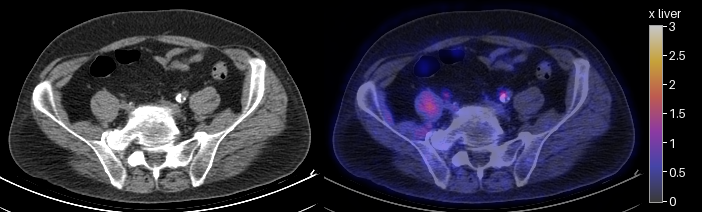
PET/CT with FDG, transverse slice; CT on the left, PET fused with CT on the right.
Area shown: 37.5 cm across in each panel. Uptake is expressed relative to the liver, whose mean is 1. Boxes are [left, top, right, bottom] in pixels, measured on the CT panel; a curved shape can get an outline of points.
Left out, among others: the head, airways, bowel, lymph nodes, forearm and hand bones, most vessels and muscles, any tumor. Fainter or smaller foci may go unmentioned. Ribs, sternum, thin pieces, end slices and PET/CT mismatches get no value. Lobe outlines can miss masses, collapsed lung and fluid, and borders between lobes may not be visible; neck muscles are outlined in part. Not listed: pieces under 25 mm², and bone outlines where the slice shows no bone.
The slice passes through the pelvis.
Outlined structures:
- Left iliac artery: [176, 91, 187, 103]
- Left iliac vein: [160, 100, 181, 114]
- Right iliac vein: [122, 103, 131, 111]
- Left deep back muscles: [161, 171, 187, 190]; mean uptake 0.4 times the liver's
- Right deep back muscles: [126, 167, 152, 191]; mean uptake 0.4 times the liver's
- Left gluteus maximus: [211, 147, 260, 178]; mean uptake 0.3 times the liver's
- Right gluteus maximus: [68, 159, 102, 180]; mean uptake 0.3 times the liver's
- Left gluteus medius: outline 273,82 281,88 284,95 280,127 272,134 218,158 218,151 225,140 264,106; mean uptake 0.3 times the liver's
- Right gluteus medius: outline 38,113 89,149 97,157 99,165 49,138 36,122 35,115; mean uptake 0.4 times the liver's
- Left psoas: [189, 88, 218, 117]; mean uptake 0.3 times the liver's
- Left iliacus: outline 248,75 250,92 246,108 232,121 210,131 207,127 215,118 226,110 236,110 239,107; mean uptake 0.3 times the liver's
- Right iliopsoas: [62, 92, 118, 137]; mean uptake 1.0 times the liver's
- Left ilium: outline 252,59 261,60 265,64 262,96 257,105 218,143 202,182 195,186 190,176 190,167 200,149 201,134 219,133 243,113 250,98; mean uptake 0.4 times the liver's
- Right ilium: outline 45,81 49,82 54,107 64,123 92,141 99,141 104,133 106,145 124,170 121,187 112,184 98,156 87,143 36,108 33,93; mean uptake 0.5 times the liver's
- Sacrum: [105, 108, 200, 178] and [128, 152, 146, 165]; mean uptake 0.4 times the liver's